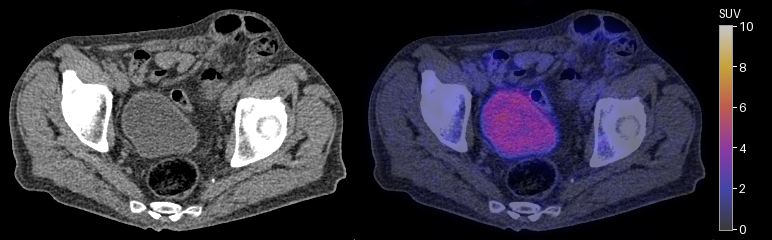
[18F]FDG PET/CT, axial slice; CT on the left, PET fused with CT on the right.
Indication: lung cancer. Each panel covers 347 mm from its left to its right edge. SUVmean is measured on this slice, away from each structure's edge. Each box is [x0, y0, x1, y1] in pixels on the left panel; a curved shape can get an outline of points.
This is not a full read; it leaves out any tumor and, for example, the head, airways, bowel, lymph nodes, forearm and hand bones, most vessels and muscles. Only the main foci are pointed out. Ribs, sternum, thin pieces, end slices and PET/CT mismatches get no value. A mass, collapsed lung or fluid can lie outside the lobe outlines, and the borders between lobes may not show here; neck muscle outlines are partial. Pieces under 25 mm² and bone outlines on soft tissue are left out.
Pelvis.
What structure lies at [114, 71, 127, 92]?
Right external iliac or femoral vein.
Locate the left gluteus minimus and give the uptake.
Outline 305,99 312,102 306,129 287,155 276,156 283,142 293,132 300,102; mean SUV 0.6.
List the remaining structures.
Right iliopsoas muscle: [62, 50, 109, 84]; mean SUV 0.8
Right gluteus maximus: outline 28,139 76,160 118,191 127,205 125,209 113,209 98,199 40,175 29,158; mean SUV 0.5
Bladder: [122, 92, 191, 153]; SUV up to 4.7 here
Left external iliac or femoral vein: [220, 85, 238, 110]; mean SUV 1.4
Left iliac bone and acetabulum: [231, 97, 286, 166]; mean SUV 1.1
Right external iliac or femoral artery: [108, 62, 116, 72]
Right gluteus medius: [19, 80, 55, 147]; mean SUV 0.6
Right iliac bone and acetabulum: [62, 71, 112, 152]; mean SUV 1.4
Left external iliac or femoral artery: [236, 77, 249, 89]
Left gluteus medius: [287, 108, 330, 167]; mean SUV 0.6
Right gluteus minimus: outline 48,74 52,76 59,112 76,139 60,132 46,113 43,80; mean SUV 0.8
Sacrum: [149, 202, 201, 219] and [131, 200, 144, 212]; mean SUV 0.9
Left gluteus maximus: outline 316,160 321,160 321,172 309,183 257,199 225,215 208,213 213,202 246,180 306,167; mean SUV 0.5
Left iliopsoas muscle: [245, 68, 298, 96]; mean SUV 0.7
On PET there is increased uptake at [134, 109, 160, 141], [145, 138, 175, 148] and [146, 95, 168, 108], in or next to the bladder (brightest of these: SUV up to 4.7 here).